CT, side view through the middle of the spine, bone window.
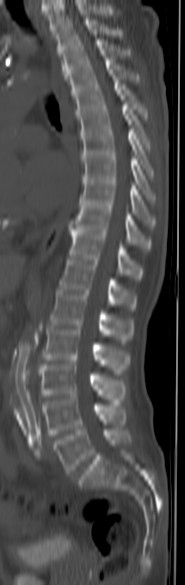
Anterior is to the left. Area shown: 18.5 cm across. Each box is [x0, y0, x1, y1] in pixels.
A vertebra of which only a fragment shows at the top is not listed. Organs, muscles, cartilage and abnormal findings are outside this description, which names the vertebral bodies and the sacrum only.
The vertebral bodies shown are:
- C7: [41, 0, 49, 9] (only partly shown)
- T1: [47, 5, 65, 24]
- T2: [55, 25, 75, 46]
- T3: [63, 45, 87, 69]
- T4: [68, 65, 95, 89]
- T5: [75, 89, 102, 109]
- T6: [81, 109, 109, 134]
- T7: [83, 135, 114, 154]
- T8: [84, 155, 115, 179]
- T9: [83, 180, 115, 204]
- T10: [77, 205, 110, 230]
- T11: [71, 230, 103, 259]
- T12: [61, 260, 94, 289]
- L1: [52, 295, 86, 324]
- L2: [44, 330, 79, 359]
- L3: [40, 365, 76, 394]
- L4: [43, 399, 81, 431]
- L5: [55, 430, 93, 469]
- Sacrum and coccyx: [78, 450, 161, 574]